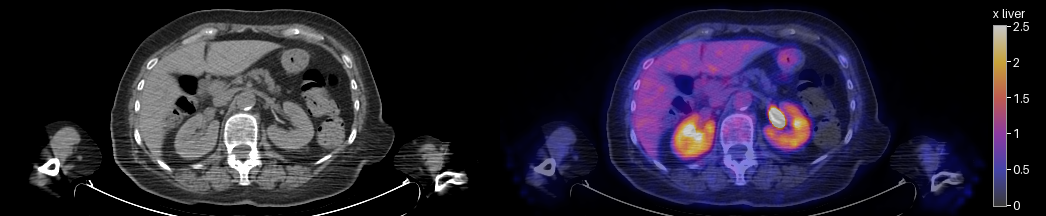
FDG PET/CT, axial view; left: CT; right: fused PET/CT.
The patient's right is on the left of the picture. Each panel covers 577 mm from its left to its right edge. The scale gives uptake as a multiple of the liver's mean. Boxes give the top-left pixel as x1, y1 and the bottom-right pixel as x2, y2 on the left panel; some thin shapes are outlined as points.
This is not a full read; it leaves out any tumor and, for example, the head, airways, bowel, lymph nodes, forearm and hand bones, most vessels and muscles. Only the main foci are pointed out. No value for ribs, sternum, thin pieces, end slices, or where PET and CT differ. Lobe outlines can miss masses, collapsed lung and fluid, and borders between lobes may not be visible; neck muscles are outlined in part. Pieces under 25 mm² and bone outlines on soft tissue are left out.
Abdomen.
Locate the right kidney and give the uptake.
At x1=174 y1=114 x2=218 y2=158; mean uptake 2.0 times the liver's.
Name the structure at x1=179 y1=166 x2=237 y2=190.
Right deep back muscles, mean uptake 0.3 times the liver's.
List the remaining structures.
Left ribs: x1=343 y1=56 x2=351 y2=67 and x1=351 y1=80 x2=356 y2=88 and x1=355 y1=100 x2=358 y2=108 and x1=349 y1=129 x2=356 y2=142 and x1=317 y1=155 x2=330 y2=163
Left humerus: x1=436 y1=172 x2=459 y2=189
Aorta: x1=236 y1=90 x2=255 y2=108; mean uptake 0.8 times the liver's
Left kidney: x1=267 y1=101 x2=313 y2=148; mean uptake 1.7 times the liver's
Left psoas: x1=262 y1=132 x2=267 y2=144
Stomach: x1=281 y1=49 x2=308 y2=72; mean uptake 0.9 times the liver's
Vertebrae (parts of two levels): x1=225 y1=114 x2=261 y2=165 and x1=231 y1=160 x2=254 y2=184; mean uptake 0.8 times the liver's
Right humerus: x1=39 y1=158 x2=59 y2=175; mean uptake 0.2 times the liver's
Pancreas: outline 259,68 266,69 273,82 280,87 280,90 272,93 269,91 261,75 253,72 250,73 253,69
Inferior vena cava: x1=213 y1=90 x2=231 y2=105
Liver: outline 233,40 275,42 278,47 232,75 217,75 207,71 200,75 169,72 180,93 164,118 166,126 163,128 161,154 155,157 145,144 139,126 141,96 146,78 159,60 173,51 203,41 205,59 212,42; here 0.9 times the whole liver's mean
Portal and splenic vein: x1=250 y1=73 x2=261 y2=82 and x1=212 y1=82 x2=221 y2=87
Right ribs: x1=147 y1=58 x2=156 y2=68 and x1=138 y1=80 x2=143 y2=89 and x1=135 y1=101 x2=138 y2=110 and x1=134 y1=129 x2=139 y2=143 and x1=158 y1=160 x2=169 y2=169 and x1=192 y1=165 x2=201 y2=168
Left deep back muscles: x1=251 y1=160 x2=304 y2=188; mean uptake 0.3 times the liver's
On PET there is increased uptake at x1=273 y1=107 x2=289 y2=127 and x1=298 y1=119 x2=306 y2=128, in or next to the left kidney (highest among them: peak above 2.5 times the liver's mean, the top of the scale). Increased uptake in or close to the right kidney lies at x1=181 y1=122 x2=207 y2=152; peak above 2.5 times the liver's mean, the top of the scale.